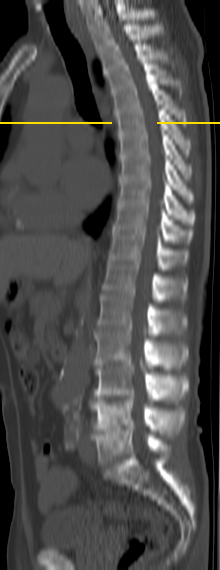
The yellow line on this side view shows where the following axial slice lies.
The line crosses the T6 vertebral body.
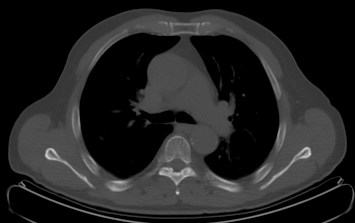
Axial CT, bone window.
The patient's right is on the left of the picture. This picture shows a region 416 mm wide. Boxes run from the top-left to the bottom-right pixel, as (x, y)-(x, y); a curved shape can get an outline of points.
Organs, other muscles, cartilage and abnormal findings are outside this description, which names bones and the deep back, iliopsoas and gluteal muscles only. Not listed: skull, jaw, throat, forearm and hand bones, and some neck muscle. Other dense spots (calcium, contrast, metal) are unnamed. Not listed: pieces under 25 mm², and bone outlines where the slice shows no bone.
Anatomy:
T6: (163, 136)-(190, 163) and (159, 168)-(205, 184)
Left rib 3: outline (261, 58) (265, 61) (276, 80) (280, 91) (279, 97) (277, 97) (274, 91)
Left rib 4: (276, 124)-(285, 150)
Left rib 5: (253, 164)-(271, 183)
Left rib 6: (208, 173)-(239, 191)
Right rib 3: (90, 36)-(119, 67)
Right rib 4: (72, 107)-(79, 137)
Right rib 5: (82, 155)-(97, 174)
Right rib 6: (107, 181)-(128, 190)
Sternum: (169, 22)-(200, 34)
Left scapula: outline (304, 147) (310, 149) (309, 156) (295, 160) (269, 184) (260, 188) (282, 170)
Right scapula: outline (48, 148) (53, 148) (77, 172) (83, 175) (92, 186) (79, 177) (66, 164) (48, 159) (45, 156) (45, 151)
Left paraspinal muscles: (182, 179)-(207, 199)
Right paraspinal muscles: (145, 178)-(172, 199)